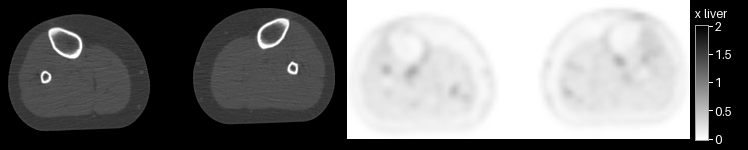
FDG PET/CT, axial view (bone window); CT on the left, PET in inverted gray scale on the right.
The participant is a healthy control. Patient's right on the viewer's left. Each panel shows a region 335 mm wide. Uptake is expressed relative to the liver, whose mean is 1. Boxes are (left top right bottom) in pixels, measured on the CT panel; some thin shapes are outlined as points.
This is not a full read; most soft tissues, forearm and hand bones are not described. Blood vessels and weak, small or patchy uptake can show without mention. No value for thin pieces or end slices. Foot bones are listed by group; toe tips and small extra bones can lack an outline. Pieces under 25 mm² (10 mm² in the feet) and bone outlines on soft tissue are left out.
The slice passes through the lower legs.
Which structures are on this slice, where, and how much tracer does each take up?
Left fibula at (287 61 298 75). Right fibula at (40 70 51 83). Left tibia, (256 17 289 49), mean uptake 0.1 times the liver's. Right tibia, (48 27 82 59), mean uptake 0.1 times the liver's.